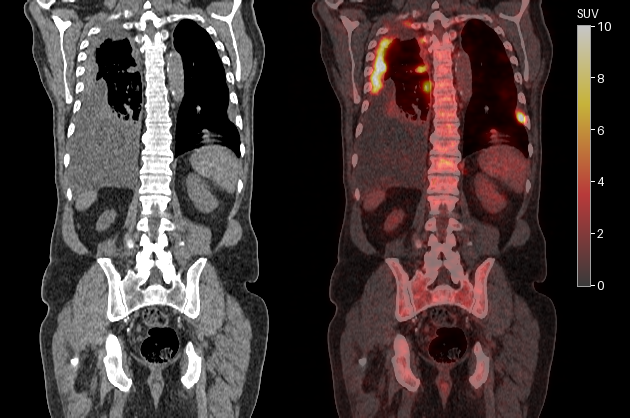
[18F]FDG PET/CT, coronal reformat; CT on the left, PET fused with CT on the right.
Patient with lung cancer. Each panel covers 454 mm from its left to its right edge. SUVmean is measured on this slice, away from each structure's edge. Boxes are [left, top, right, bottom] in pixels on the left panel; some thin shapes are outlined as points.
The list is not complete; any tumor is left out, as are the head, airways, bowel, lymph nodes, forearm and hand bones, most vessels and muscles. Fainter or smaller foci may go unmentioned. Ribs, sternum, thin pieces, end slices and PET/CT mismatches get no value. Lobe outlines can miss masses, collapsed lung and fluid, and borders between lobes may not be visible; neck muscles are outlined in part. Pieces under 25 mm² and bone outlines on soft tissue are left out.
The plane lies in the back part of the trunk.
| Structure | Location | Uptake |
|---|---|---|
| left kidney | [186, 172, 217, 211] | SUVmean 1.9 |
| right kidney | [96, 210, 115, 230] | SUVmean 1.8 |
| liver | [75, 189, 95, 209] | SUVmean 1.6 |
| left lower lobe | [174, 43, 239, 155] | SUVmean 0.6 |
| left upper lobe | [174, 21, 217, 55] | SUVmean 0.5 |
| spleen | [190, 144, 237, 192] | SUVmean 1.8 |
| aorta | [167, 51, 184, 102] | SUVmean 1.4 |
| left deep back muscles | [151, 0, 170, 14] and [174, 247, 187, 258] | SUVmean 0.7 |
| right deep back muscles | [122, 0, 142, 18] | SUVmean 0.6 |
| left gluteus maximus | [210, 296, 249, 417] | SUVmean 0.5 |
| right gluteus maximus | outline 66,306 68,306 68,331 65,339 67,355 62,365 71,375 74,391 77,394 82,394 88,401 88,408 83,417 66,417 66,401 63,398 58,381 55,330 61,311 | SUVmean 0.5 |
| left gluteus medius | [201, 264, 223, 331] | SUVmean 0.5 |
| right gluteus medius | [68, 264, 105, 342] | SUVmean 0.5 |
| left psoas | [171, 195, 180, 218] | - |
| right psoas | [127, 193, 137, 226] | SUVmean 0.6 |
| left ilium | [183, 257, 205, 318] | SUVmean 2.3 |
| left hip bone | [181, 341, 200, 387] | SUVmean 1.7 |
| right hip bone | [103, 334, 130, 391] | SUVmean 2.0 |
| right ilium | [98, 257, 125, 321] | SUVmean 2.1 |
| sacrum | [120, 270, 185, 314] | SUVmean 2.4 |
| right clavicle | [63, 0, 73, 1] | - |
| right femur | [71, 358, 76, 366] | - |
| left scapula | outline 234,0 240,0 230,22 239,62 239,80 235,76 236,52 229,24 211,16 221,15 223,17 228,15 232,10 | - |
| right scapula | outline 53,17 60,17 63,21 70,22 62,34 62,51 65,60 64,76 71,97 70,102 66,102 60,34 and [37, 0, 54, 8] | SUVmean 0.9 |
| vertebrae (parts of 17 levels) | [143, 2, 149, 8] and [125, 11, 130, 16] and [141, 11, 156, 21] and [153, 17, 165, 27] and [135, 22, 144, 29] and [143, 34, 163, 50] and [145, 49, 162, 63] and [145, 64, 163, 76] and [145, 77, 165, 91] and [145, 92, 168, 106] and [145, 107, 168, 121] and [143, 124, 170, 138] and [141, 139, 171, 155] and [140, 156, 170, 173] and [139, 176, 170, 194] and [140, 195, 168, 213] and [137, 217, 146, 230] and [158, 217, 173, 231] and [158, 234, 161, 241] and [140, 234, 167, 261] and [127, 240, 133, 246] and [179, 242, 182, 245] and [136, 253, 153, 271] and [155, 253, 170, 273] | SUVmean 3.2 away from the focus |
| right ribs | [110, 15, 118, 18] and [124, 22, 131, 29] and [88, 28, 97, 35] and [135, 36, 142, 42] and [80, 41, 87, 48] and [78, 52, 84, 61] and [76, 67, 82, 76] and [76, 82, 81, 93] and [73, 101, 79, 111] and [68, 124, 73, 136] and [63, 154, 67, 166] and [66, 187, 70, 200] | - |
| left ribs | [168, 15, 203, 21] and [206, 26, 215, 35] and [161, 30, 167, 40] and [215, 41, 223, 50] and [222, 56, 229, 65] and [227, 73, 232, 83] and [230, 94, 236, 104] and [236, 116, 241, 128] and [240, 142, 244, 156] and [238, 180, 241, 190] | - |
Increased uptake in the chest, right of the midline covers [80, 36, 107, 95] (peak above SUV 10, the top of the scale). Focal uptake in the chest, left of the midline, next to the left lower lobe and a left rib, at [226, 109, 237, 125]: peak above SUV 10, the top of the scale. Focal uptake in the chest, right of the midline, next to the spine, at [132, 79, 148, 106]: peak SUV 8.7 in this picture. An area of increased uptake lies in the chest, right of the midline, covering [124, 36, 144, 74]; peak SUV 7.4 in this picture. A focus of increased uptake lies in the lower neck or upper chest, right of the midline, next to a right rib, at [115, 19, 124, 27]; peak SUV 4.7 in this picture. There is a focus of increased uptake in the spine (peak SUV 4.5 in this picture), at [149, 82, 155, 85].